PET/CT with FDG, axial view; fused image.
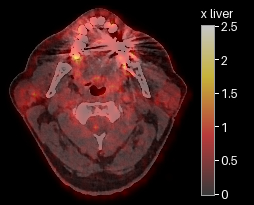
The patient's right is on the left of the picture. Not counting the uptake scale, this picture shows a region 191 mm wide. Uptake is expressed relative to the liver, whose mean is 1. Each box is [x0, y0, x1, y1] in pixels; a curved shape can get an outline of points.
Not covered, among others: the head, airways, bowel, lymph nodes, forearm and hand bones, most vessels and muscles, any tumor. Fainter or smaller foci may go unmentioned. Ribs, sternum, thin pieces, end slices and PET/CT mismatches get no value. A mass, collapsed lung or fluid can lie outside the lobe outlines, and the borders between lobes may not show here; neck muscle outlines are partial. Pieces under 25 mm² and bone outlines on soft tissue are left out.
Level of the upper cervical spine.
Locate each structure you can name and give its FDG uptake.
Cervical vertebra: [74, 102, 122, 127] and [91, 131, 106, 151]; mean uptake 0.5 times the liver's